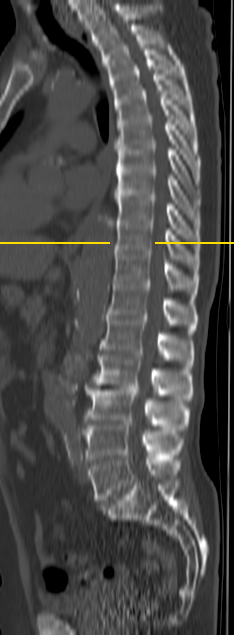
Sagittal CT along the spine; the yellow line, broken over the vertebra, marks the level of the next picture.
The line runs through the body of T10.
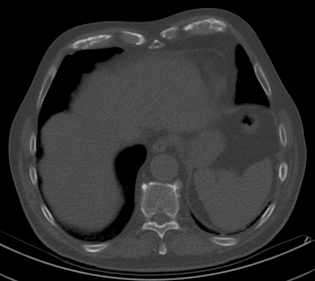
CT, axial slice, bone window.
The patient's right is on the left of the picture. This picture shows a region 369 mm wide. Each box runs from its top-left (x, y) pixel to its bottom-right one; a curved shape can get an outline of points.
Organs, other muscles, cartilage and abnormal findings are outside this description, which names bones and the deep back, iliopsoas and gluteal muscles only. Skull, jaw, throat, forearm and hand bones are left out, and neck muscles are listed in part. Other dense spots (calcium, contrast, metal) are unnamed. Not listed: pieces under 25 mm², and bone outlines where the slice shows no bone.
Part of T9 at (159, 244) to (165, 254). The T10 vertebra is at (141, 182) to (178, 217) and (142, 221) to (181, 237). The left rib 6 is at (255, 64) to (270, 96). Left rib 7: (279, 125) to (285, 145). Left rib 8 at (279, 164) to (286, 181). Left rib 9 at (256, 204) to (274, 228). Left rib 10 at (211, 237) to (236, 245). The right rib 6 is at (37, 69) to (54, 108). Right rib 7: (30, 134) to (35, 154). Right rib 8: (29, 167) to (36, 185). Right rib 9 at (41, 205) to (54, 225). The right rib 10 is at (83, 244) to (108, 251). Sternum at (152, 40) to (159, 48). The left paraspinal muscles are at (166, 234) to (209, 255). Right paraspinal muscles: (115, 233) to (156, 255).